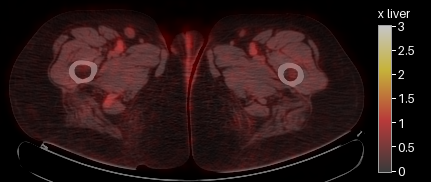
PET/CT with FDG, transverse slice; fused image.
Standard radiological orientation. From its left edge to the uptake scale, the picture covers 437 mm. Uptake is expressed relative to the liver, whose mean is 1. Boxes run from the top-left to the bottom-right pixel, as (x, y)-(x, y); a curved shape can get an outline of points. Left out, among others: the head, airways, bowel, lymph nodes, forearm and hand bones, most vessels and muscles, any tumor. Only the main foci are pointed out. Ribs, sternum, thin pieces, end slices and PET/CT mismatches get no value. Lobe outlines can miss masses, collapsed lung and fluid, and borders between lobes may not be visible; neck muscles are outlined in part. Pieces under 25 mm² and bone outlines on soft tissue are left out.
Upper thighs.
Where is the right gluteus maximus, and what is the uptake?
At (69, 95)-(116, 134); mean uptake 0.3 times the liver's.
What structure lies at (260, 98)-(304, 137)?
Left gluteus maximus, mean uptake 0.3 times the liver's.
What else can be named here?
Right femur: (69, 60)-(96, 83); mean uptake 0.4 times the liver's
Left femur: (278, 63)-(303, 86); mean uptake 0.4 times the liver's